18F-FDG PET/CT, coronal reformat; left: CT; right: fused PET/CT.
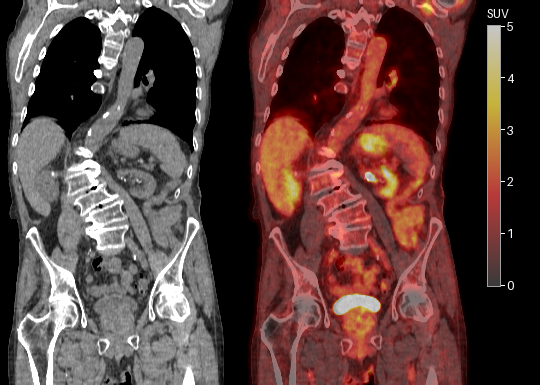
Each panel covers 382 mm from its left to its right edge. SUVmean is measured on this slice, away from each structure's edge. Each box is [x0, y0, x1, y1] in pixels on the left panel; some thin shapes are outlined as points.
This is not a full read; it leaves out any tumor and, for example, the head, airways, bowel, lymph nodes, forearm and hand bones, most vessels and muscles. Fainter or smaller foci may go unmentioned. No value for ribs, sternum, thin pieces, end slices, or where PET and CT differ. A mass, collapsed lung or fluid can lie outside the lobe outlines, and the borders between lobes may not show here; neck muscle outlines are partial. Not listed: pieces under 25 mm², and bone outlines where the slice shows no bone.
The plane lies in the middle of the trunk.
Outlined structures:
Left adrenal gland: [108, 148, 117, 162]
Urinary bladder: [94, 294, 136, 314]; peak above SUV 5, the top of the scale
Left kidney: [117, 169, 155, 198]; SUVmean 3.5
Right kidney: [35, 169, 58, 201]; SUVmean 3.6
Liver: [17, 118, 64, 215]; SUVmean 2.5
Left lower lobe: [146, 93, 192, 148] and [134, 60, 155, 85] and [123, 121, 132, 126]; SUVmean 0.6
Right lower lobe: [22, 49, 100, 136]; SUVmean 0.6
Left upper lobe: [132, 7, 195, 134]; SUVmean 0.4
Right upper lobe: [48, 18, 100, 61]; SUVmean 0.3
Spleen: [120, 125, 185, 177]; SUVmean 2.0
Stomach: [112, 137, 139, 157]
Myocardium: [139, 109, 149, 115]
Aorta: outline 130,37 139,37 143,40 143,50 132,79 132,87 127,101 115,126 93,148 85,147 84,139 91,125 102,118 116,103 123,51; SUVmean 2.0
Left iliac vein: outline 126,236 132,239 145,258 145,270 142,268 138,257 125,242; SUVmean 1.6
Pulmonary artery: [149, 72, 154, 82]
Left deep back muscles: [121, 0, 134, 11]; SUVmean 1.3
Right deep back muscles: [95, 0, 115, 11]; SUVmean 1.1
Left gluteus medius: [192, 234, 210, 300]; SUVmean 0.9
Right gluteus medius: [16, 244, 36, 317]; SUVmean 0.8
Left gluteus minimus: [183, 251, 199, 301]; SUVmean 0.8
Right gluteus minimus: [29, 260, 50, 314]; SUVmean 0.8
Left iliopsoas: outline 103,169 108,177 120,186 137,207 148,232 149,242 153,251 168,253 183,237 184,242 180,249 171,261 165,264 157,273 154,273 150,268 145,250 133,231 130,218 123,205 122,195 109,189 106,179 101,175 and [177, 331, 185, 344]; SUVmean 0.7
Right iliopsoas: [51, 195, 80, 270]; SUVmean 0.7
Left ilium and acetabulum: outline 190,216 198,223 198,229 188,244 182,260 180,274 182,289 180,293 169,291 163,294 160,300 155,302 152,309 154,313 153,319 149,319 149,301 153,285 158,274 177,254 185,242 186,223; SUVmean 1.1
Left pubic bone: [127, 334, 138, 349]; SUVmean 1.0
Right ilium and acetabulum: outline 32,227 37,232 39,245 45,256 71,274 85,318 85,326 82,326 80,316 75,314 70,305 67,303 51,303 49,300 51,294 50,272 30,239 26,236 28,230; SUVmean 1.0
Right inferior pubic (ischiopubic) ramus: [97, 339, 108, 354]; SUVmean 1.3
Left femur: [156, 292, 189, 324] and [182, 366, 193, 384]; SUVmean 0.6
Right femur: [18, 301, 77, 384]; SUVmean 0.6
Left humerus: [194, 0, 215, 8]; SUVmean 0.4
Left scapula: [169, 0, 204, 17]; SUVmean 1.5
Right scapula: outline 48,0 55,0 57,4 61,5 76,6 75,8 56,8 45,16 41,27 31,42 27,57 22,65 20,78 16,80 15,72 21,47 28,33 33,33 41,24 48,10; SUVmean 1.0
Vertebrae (parts of 11 levels): [116, 0, 118, 4] and [135, 2, 138, 6] and [114, 7, 124, 15] and [99, 11, 116, 24] and [120, 16, 130, 22] and [105, 28, 123, 46] and [101, 44, 120, 62] and [99, 60, 114, 68] and [68, 160, 96, 170] and [66, 169, 99, 194] and [74, 183, 116, 215] and [86, 200, 125, 228] and [86, 225, 127, 249]; SUVmean 1.6
Right ribs: [86, 11, 97, 18] and [99, 23, 105, 32] and [50, 26, 60, 38] and [39, 47, 44, 59] and [33, 67, 38, 76] and [28, 84, 33, 96] and [21, 107, 25, 122] and [12, 134, 17, 145] and [13, 162, 16, 173]
Left ribs: [142, 0, 150, 8] and [132, 14, 137, 22] and [182, 25, 189, 36] and [193, 49, 198, 57] and [196, 67, 200, 76] and [196, 88, 200, 99] and [195, 109, 199, 122] and [193, 137, 196, 150] and [188, 167, 191, 177] and [175, 190, 178, 198]
Increased uptake in or close to the left kidney lies at [122, 172, 132, 180], [139, 167, 151, 182] and [142, 190, 146, 192]; brightest of these: peak above SUV 5, the top of the scale. Increased uptake in or close to the right kidney lies at [46, 181, 52, 196]; peak SUV 4.6 in this picture.